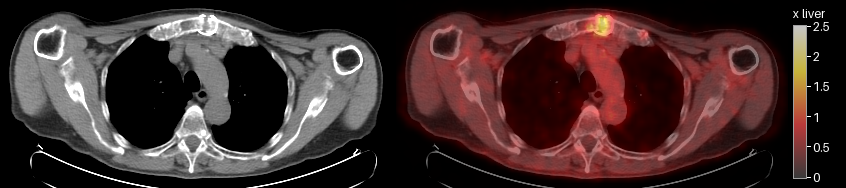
18F-FDG PET/CT, transverse slice; CT on the left, PET fused with CT on the right.
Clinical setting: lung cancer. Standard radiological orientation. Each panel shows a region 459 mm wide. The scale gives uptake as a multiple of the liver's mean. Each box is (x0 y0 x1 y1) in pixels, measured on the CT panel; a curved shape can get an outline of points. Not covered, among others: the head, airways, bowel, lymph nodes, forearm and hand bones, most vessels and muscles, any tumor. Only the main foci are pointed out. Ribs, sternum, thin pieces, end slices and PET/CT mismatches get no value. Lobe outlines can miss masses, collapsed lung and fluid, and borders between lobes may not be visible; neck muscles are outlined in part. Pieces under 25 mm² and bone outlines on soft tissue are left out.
Thoracic level.
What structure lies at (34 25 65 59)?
Right humerus, mean uptake 0.2 times the liver's.
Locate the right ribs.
At (150 26 162 39) and (116 39 133 54) and (102 69 106 85) and (102 103 108 120) and (115 135 127 146) and outline 175,135 177,137 176,142 160,153 154,156 142,153 142,150 155,149 166,144.
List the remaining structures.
Left scapula: outline 325,93 326,99 321,109 314,116 309,115 305,118 294,139 280,152 263,159 263,155 275,153 293,137 312,100 and (326 81 331 88)
Right scapula: outline 70,58 73,67 70,77 73,81 79,81 96,129 108,143 120,144 123,148 121,153 99,139 92,128 87,110 71,97 61,72 62,65
Right upper lobe: (107 38 191 147); mean uptake 0.3 times the liver's
Right deep back muscles: (164 153 187 167); mean uptake 0.4 times the liver's
Left ribs: (243 34 254 45) and (272 53 285 68) and (288 80 293 93) and (284 106 290 121) and (270 133 280 146) and outline 207,135 215,144 226,150 252,153 256,156 245,159 226,157 209,145 205,139
Left upper lobe: (221 48 285 142); mean uptake 0.2 times the liver's
Vertebrae (parts of three levels): (189 106 201 112) and (179 110 207 138) and (178 140 188 151) and (197 141 222 159) and (185 152 197 171); mean uptake 0.5 times the liver's
Sternum: (177 15 228 36)
Aorta: (195 57 230 124); mean uptake 0.8 times the liver's
Left deep back muscles: (197 155 220 168); mean uptake 0.5 times the liver's
Left lower lobe: (212 126 262 151)
Left humerus: (332 45 362 74); mean uptake 0.2 times the liver's